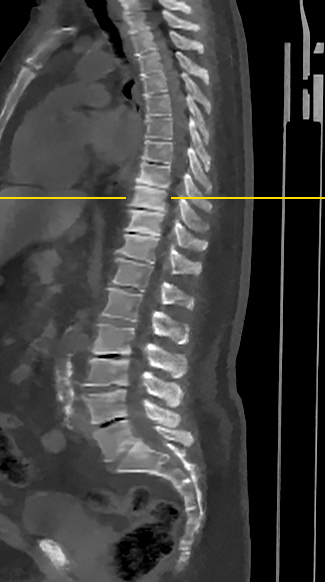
Sagittal CT along the spine; the yellow line, broken over the vertebra, marks the level of the next picture.
Level: T9.
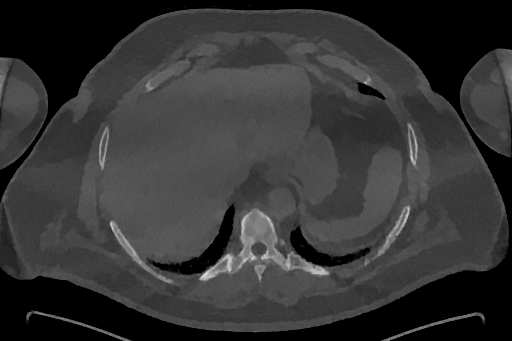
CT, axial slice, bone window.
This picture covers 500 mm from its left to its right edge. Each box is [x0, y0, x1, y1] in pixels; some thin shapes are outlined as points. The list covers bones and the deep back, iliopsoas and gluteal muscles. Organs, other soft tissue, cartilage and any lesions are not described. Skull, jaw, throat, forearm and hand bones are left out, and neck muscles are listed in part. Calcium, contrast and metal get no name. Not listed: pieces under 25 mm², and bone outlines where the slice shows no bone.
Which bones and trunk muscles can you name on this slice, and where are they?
[{"structure": "part of T8", "location": "[255, 265, 263, 280]"}, {"structure": "T9 vertebra", "location": "[227, 209, 291, 274]"}, {"structure": "left 6th rib", "location": "[363, 76, 371, 84]"}, {"structure": "left 7th rib", "location": "[408, 125, 416, 169]"}, {"structure": "left 8th rib", "location": "outline 405,207 408,207 408,215 396,238 384,252 358,269 361,264 377,255"}, {"structure": "left 9th rib", "location": "outline 280,240 283,240 296,256 323,268 328,273 315,274 293,267 284,250 278,245"}, {"structure": "right 6th rib", "location": "[144, 84, 153, 92]"}, {"structure": "right 7th rib", "location": "[100, 128, 108, 170]"}, {"structure": "right 8th rib", "location": "outline 111,222 117,225 117,229 147,267 177,283 167,283 138,264 115,237"}, {"structure": "right 9th rib", "location": "outline 236,244 238,250 227,263 224,271 207,280 199,279"}, {"structure": "left deep back muscles", "location": "[264, 267, 317, 298]"}, {"structure": "right deep back muscles", "location": "[204, 267, 256, 300]"}]